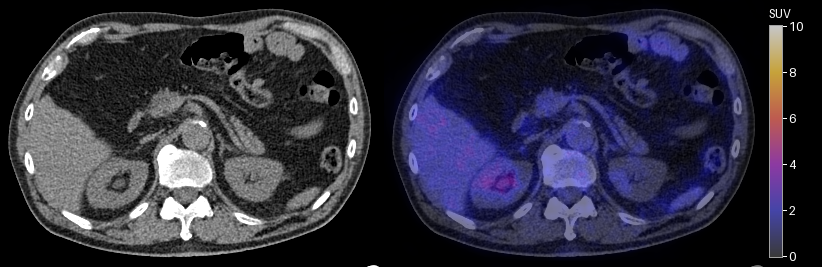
FDG PET/CT, axial view; CT on the left, PET fused with CT on the right.
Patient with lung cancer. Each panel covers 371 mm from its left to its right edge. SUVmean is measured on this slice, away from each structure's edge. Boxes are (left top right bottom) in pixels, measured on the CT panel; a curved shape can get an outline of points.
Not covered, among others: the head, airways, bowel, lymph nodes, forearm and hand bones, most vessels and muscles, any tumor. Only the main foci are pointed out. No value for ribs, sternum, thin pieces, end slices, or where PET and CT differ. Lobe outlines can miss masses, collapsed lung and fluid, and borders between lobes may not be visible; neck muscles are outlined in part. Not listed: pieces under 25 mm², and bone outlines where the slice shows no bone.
Abdomen.
Structures:
- Left adrenal: (218 135 234 154)
- Left kidney: (224 155 283 201)
- Right kidney: (87 157 147 207) and (115 181 120 185); mean SUV 1.9, similar to the liver
- Liver: (30 95 111 210); mean SUV 2.0
- Pancreas: (147 89 177 117) and (230 115 263 153); mean SUV 1.4, below the liver
- Spleen: (287 188 318 208)
- Aorta: (181 120 211 148); mean SUV 1.6, below the liver
- IVC: (142 134 155 140)
- Portal or splenic vein: outline 199,95 209,98 218,106 227,124 237,137 238,144 233,142 216,112 198,99 and (172 95 184 107)
- Left paraspinal muscles: (195 211 249 241); mean SUV 0.7
- Right paraspinal muscles: (116 214 177 241); mean SUV 0.7
- Vertebrae (parts of two levels): (162 146 174 151) and outline 161,151 166,151 164,165 169,168 166,182 174,183 184,178 194,181 195,185 168,187 167,184 162,184 158,162 and (161 197 174 217) and (198 197 212 216) and (168 202 203 239); mean SUV 0.9
- Right ribs: (42 65 54 77) and (25 103 32 119) and (25 152 32 171) and (130 202 148 217) and (62 211 90 228)
- Left ribs: (350 97 357 113) and (349 140 355 156) and (313 192 329 208) and (234 213 261 224)